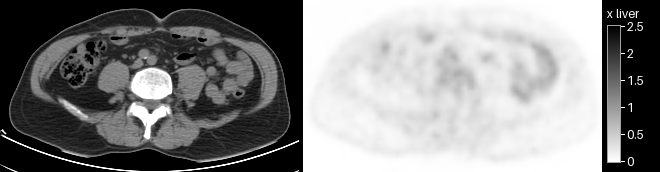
FDG PET/CT, transverse slice; left: CT; right: PET, darker meaning more uptake.
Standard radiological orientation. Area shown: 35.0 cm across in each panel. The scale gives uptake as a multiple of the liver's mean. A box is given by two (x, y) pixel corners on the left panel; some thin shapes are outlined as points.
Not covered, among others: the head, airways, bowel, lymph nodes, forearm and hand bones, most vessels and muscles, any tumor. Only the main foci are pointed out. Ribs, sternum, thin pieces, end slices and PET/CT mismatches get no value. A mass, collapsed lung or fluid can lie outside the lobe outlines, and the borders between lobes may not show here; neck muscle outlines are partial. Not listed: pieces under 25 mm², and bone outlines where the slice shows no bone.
Abdominal level.
[{"structure": "left common iliac artery", "location": "(148, 56)-(155, 63)"}, {"structure": "right common iliac artery", "location": "(139, 50)-(147, 58)"}, {"structure": "inferior vena cava", "location": "(134, 59)-(142, 66)"}, {"structure": "left deep back muscles", "location": "(155, 115)-(197, 147)", "uptake": "mean uptake 0.3 times the liver's"}, {"structure": "right deep back muscles", "location": "(98, 113)-(141, 144)", "uptake": "mean uptake 0.3 times the liver's"}, {"structure": "left psoas", "location": "(178, 67)-(203, 100)", "uptake": "mean uptake 0.2 times the liver's"}, {"structure": "right psoas", "location": "(99, 63)-(128, 95)", "uptake": "mean uptake 0.3 times the liver's"}, {"structure": "vertebrae (parts of two levels)", "location": "(131, 68)-(171, 98) and (127, 103)-(135, 114) and outline (138, 107) (144, 109) (149, 115) (160, 108) (163, 108) (165, 113) (149, 127) (147, 138) (144, 136) (145, 125) (139, 117) (133, 114) and (165, 107)-(170, 113)", "uptake": "mean uptake 0.6 times the liver's"}]